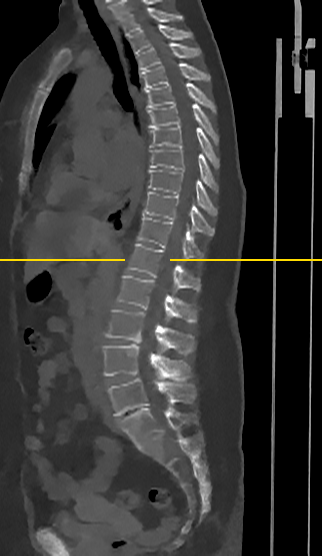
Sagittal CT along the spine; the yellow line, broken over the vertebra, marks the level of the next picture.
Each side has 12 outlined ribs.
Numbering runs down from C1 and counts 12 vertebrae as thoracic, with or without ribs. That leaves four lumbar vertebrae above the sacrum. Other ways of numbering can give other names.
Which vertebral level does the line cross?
The slice is at T12.
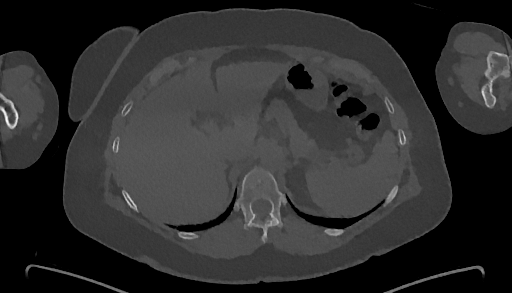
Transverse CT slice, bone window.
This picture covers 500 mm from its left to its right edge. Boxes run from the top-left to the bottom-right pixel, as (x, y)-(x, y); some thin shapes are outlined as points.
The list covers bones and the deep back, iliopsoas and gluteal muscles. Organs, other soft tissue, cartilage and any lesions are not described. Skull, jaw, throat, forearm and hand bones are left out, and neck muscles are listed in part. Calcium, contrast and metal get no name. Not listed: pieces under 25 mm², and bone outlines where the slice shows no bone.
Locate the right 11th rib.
At (178, 232)-(199, 239).
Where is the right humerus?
At (0, 91)-(19, 129).
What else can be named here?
Left humerus: (480, 50)-(511, 107)
T12 vertebra: (238, 167)-(283, 227)
Left deep back muscles: (271, 222)-(328, 251)
Left 11th rib: (323, 229)-(342, 235)
Right 8th rib: (121, 102)-(131, 116)
Left 10th rib: (383, 186)-(397, 207)
Left 8th rib: (385, 98)-(393, 113)
Right 9th rib: (112, 137)-(119, 153)
Right 10th rib: (123, 191)-(139, 213)
Left 9th rib: (398, 131)-(405, 145)
Right deep back muscles: (198, 223)-(257, 254)